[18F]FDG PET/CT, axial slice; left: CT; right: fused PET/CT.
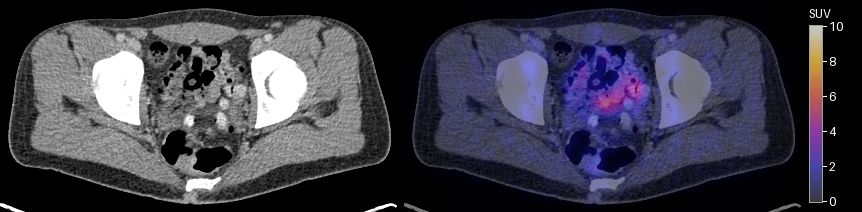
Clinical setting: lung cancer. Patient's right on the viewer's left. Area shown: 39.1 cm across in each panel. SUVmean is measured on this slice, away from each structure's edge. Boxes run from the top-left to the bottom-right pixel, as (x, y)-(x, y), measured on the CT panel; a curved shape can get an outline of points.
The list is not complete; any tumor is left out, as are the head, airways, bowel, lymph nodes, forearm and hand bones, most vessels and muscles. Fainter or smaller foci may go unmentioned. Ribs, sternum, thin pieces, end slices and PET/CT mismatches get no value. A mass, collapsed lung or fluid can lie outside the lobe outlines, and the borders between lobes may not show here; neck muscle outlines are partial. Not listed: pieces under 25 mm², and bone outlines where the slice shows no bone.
Pelvis.
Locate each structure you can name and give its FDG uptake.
The left external iliac or femoral artery is at (264, 33)-(273, 41). The right external iliac or femoral artery is at (117, 33)-(125, 41). Left external iliac or femoral vein: (251, 37)-(263, 52). The right external iliac or femoral vein is at (126, 39)-(140, 50). Left gluteus maximus, (229, 116)-(360, 181), mean SUV 0.7. The right gluteus maximus is at (37, 121)-(171, 183), mean SUV 0.6. Left gluteus medius, (317, 59)-(353, 124), mean SUV 0.6. Right gluteus medius, (34, 59)-(79, 124), mean SUV 0.7. Left gluteus minimus outline (328, 56) (331, 59) (333, 79) (330, 92) (313, 109) (308, 110): mean SUV 0.8. Right gluteus minimus, (66, 67)-(99, 110), mean SUV 0.7. Left iliopsoas muscle, (269, 24)-(314, 53), mean SUV 0.7. Right iliopsoas muscle, (74, 27)-(123, 55), mean SUV 0.6. The left pelvic bone around the acetabulum is at (252, 51)-(297, 127), mean SUV 1.0. Right iliac bone and acetabulum (94, 51)-(142, 124): mean SUV 1.0. The coccyx or lowest sacrum is at (186, 179)-(216, 190). Left femur (270, 67)-(306, 102): mean SUV 0.3. The right femur is at (105, 76)-(116, 90).
Further areas of uptake in the abdomen or pelvis: (193, 93)-(220, 110) and (225, 81)-(236, 94); highest among them: SUV up to 5.0 here.